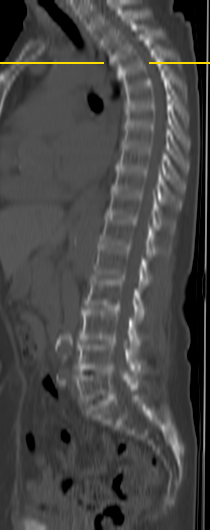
Sagittal CT along the spine; the yellow line, broken over the vertebra, marks the level of the next picture.
Level: T4.
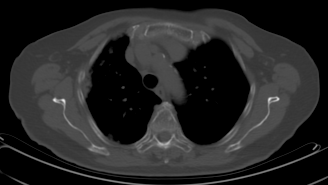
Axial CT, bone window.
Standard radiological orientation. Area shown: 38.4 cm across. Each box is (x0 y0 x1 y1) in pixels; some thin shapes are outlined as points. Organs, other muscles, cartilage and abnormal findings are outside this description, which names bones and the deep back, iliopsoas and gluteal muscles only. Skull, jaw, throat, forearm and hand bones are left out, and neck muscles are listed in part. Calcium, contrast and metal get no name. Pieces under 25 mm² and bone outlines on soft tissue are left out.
T4 vertebra at (150 104 177 131). Part of T5: (138 134 190 152). Left 2nd rib: (234 47 245 70). The left 3rd rib is at (250 84 254 97). Left 4th rib: (240 101 251 120). The left 5th rib is at (219 127 237 144) and (177 129 193 146). The right 2nd rib is at (89 42 102 64). Right 3rd rib at (78 71 84 83). The right 4th rib is at (78 90 84 104). The right 5th rib is at (88 118 108 144) and (133 129 150 148). Sternum: (145 21 193 40). Left scapula at outline 272,96 278,97 278,100 272,102 269,105 269,112 267,117 258,126 248,132 238,148 226,151 226,148 230,144 237,142 252,127 264,118 268,111 267,100 269,97. Right scapula at outline 53,98 63,98 65,100 64,112 67,119 81,130 92,143 104,147 108,152 107,154 89,148 87,139 79,130 68,123 63,114 63,107 53,101. The left deep back muscles are at (169 147 189 160). Right deep back muscles at (140 147 162 160).